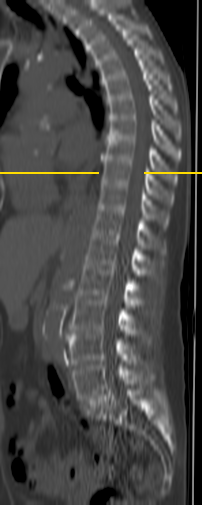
The yellow line on this side view shows where the following axial slice lies.
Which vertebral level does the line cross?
Level: T10.
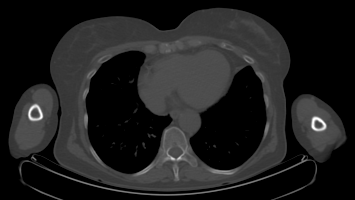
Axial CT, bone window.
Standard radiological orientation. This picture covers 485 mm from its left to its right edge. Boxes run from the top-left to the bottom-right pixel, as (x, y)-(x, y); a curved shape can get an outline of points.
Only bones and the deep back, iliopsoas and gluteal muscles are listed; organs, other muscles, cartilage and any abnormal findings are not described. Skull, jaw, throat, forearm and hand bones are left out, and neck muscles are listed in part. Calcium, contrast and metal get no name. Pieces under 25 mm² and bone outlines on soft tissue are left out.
Part of T9 at (172, 164)-(177, 180). T10 vertebra at (156, 127)-(196, 166). Left 5th rib at (224, 44)-(233, 49). Left 6th rib: (244, 56)-(253, 63). Left 7th rib: (256, 72)-(263, 81). The left 8th rib is at (264, 95)-(268, 107). Left 9th rib at (264, 123)-(268, 138). Left 10th rib at (207, 168)-(238, 173) and (188, 148)-(191, 152). Right 5th rib: (98, 56)-(108, 62). Right 6th rib at (87, 70)-(95, 78). Right 7th rib at (83, 89)-(87, 99). Right 8th rib at (84, 113)-(87, 127). Right 9th rib: (90, 147)-(104, 166). The right 10th rib is at (135, 148)-(163, 175). Sternum at (161, 43)-(176, 52). The left humerus is at (311, 116)-(326, 131). Right humerus: (28, 103)-(42, 121). Left deep back muscles at (179, 165)-(208, 179). The right deep back muscles are at (145, 165)-(172, 179).